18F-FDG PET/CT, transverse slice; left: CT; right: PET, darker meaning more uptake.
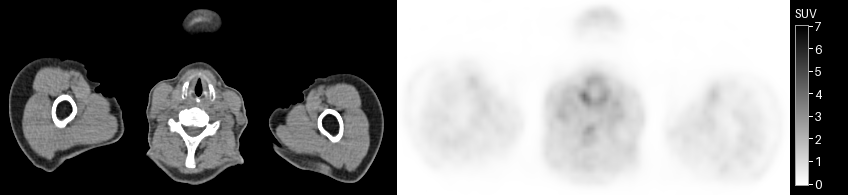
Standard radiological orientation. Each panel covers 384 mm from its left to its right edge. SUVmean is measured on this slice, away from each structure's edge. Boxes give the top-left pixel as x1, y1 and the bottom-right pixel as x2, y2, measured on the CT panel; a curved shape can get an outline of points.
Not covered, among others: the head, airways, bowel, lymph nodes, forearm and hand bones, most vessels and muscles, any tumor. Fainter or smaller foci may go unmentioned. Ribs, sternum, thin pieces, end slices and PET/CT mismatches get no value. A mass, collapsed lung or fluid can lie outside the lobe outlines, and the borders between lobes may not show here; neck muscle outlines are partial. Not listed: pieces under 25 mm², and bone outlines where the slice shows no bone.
Middle of the neck.
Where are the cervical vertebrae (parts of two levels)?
At x1=182 y1=107 x2=203 y2=122 and outline 181,112 193,123 198,123 204,113 207,115 204,125 180,123 187,136 192,138 200,135 208,124 218,121 214,134 198,141 194,166 185,165 187,144 181,133 172,131 168,125 170,118 180,123.
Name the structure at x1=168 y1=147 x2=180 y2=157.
Right paraspinal muscles (part).
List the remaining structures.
Right humerus: x1=52 y1=94 x2=76 y2=127; mean SUV 0.5
Left humerus: x1=318 y1=109 x2=343 y2=142; mean SUV 0.5
Left paraspinal muscles (part): x1=201 y1=147 x2=214 y2=162